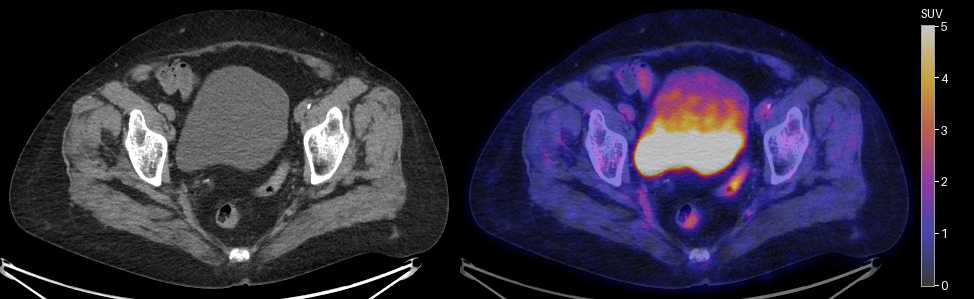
[18F]FDG PET/CT, transverse slice; left: CT; right: fused PET/CT.
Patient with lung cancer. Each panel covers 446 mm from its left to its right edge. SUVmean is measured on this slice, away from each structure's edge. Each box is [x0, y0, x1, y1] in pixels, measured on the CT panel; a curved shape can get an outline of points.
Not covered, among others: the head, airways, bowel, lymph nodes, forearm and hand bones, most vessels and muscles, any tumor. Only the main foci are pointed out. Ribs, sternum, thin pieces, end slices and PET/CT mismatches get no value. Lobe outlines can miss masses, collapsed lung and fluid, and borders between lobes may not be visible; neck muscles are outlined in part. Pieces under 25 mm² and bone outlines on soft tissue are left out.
Pelvic level.
[{"structure": "bladder", "location": "[177, 73, 287, 169]", "uptake": "peak above the display maximum of SUV 5"}, {"structure": "left external iliac or femoral artery", "location": "[301, 99, 311, 110]"}, {"structure": "right external iliac artery", "location": "[158, 103, 167, 111]"}, {"structure": "left external iliac or femoral vein", "location": "[294, 105, 304, 122]"}, {"structure": "right external iliac vein", "location": "[165, 107, 175, 120]"}, {"structure": "left gluteus maximus", "location": "outline 393,173 401,179 403,196 391,213 333,228 278,256 267,253 277,235 305,211", "uptake": "mean SUV 0.7"}, {"structure": "right gluteus maximus", "location": "outline 79,176 162,211 182,223 207,242 213,251 212,259 200,259 97,218 73,198 72,184", "uptake": "mean SUV 0.8"}, {"structure": "left gluteus medius", "location": "[356, 106, 398, 181]", "uptake": "mean SUV 1.1"}, {"structure": "right gluteus medius", "location": "[68, 115, 109, 179]", "uptake": "mean SUV 1.0"}, {"structure": "left gluteus minimus", "location": "[337, 106, 368, 177]", "uptake": "mean SUV 0.9"}, {"structure": "right gluteus minimus", "location": "[102, 112, 133, 174]", "uptake": "mean SUV 0.9"}, {"structure": "left iliopsoas muscle", "location": "[303, 86, 351, 127]", "uptake": "mean SUV 0.9"}, {"structure": "right iliopsoas muscle", "location": "outline 126,92 143,99 162,114 167,125 164,135 155,133 138,110 119,102", "uptake": "mean SUV 1.0"}, {"structure": "left iliac bone and acetabulum", "location": "[304, 107, 348, 183]", "uptake": "mean SUV 1.2"}, {"structure": "right iliac bone and acetabulum", "location": "[126, 110, 166, 185]", "uptake": "mean SUV 1.3"}, {"structure": "coccyx or lowest sacrum", "location": "[228, 249, 249, 260]"}]
On PET there is increased uptake at [175, 123, 281, 174], in or next to the bladder (peak above the display maximum of SUV 5).